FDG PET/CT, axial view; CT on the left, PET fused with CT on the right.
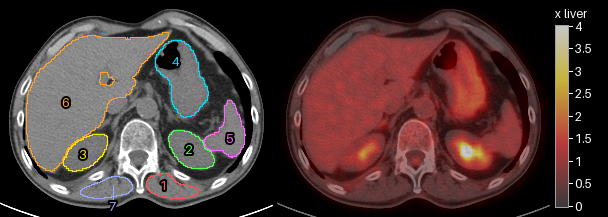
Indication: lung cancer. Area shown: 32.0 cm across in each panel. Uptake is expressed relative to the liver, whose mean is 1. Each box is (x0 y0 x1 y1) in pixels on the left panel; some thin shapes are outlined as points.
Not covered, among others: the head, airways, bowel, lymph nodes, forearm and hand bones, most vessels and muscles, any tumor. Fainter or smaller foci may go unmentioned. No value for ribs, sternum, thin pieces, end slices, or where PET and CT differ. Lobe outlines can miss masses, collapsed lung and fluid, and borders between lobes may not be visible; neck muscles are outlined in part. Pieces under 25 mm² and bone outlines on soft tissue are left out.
Lower chest and upper abdomen.
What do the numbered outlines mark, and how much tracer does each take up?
1: left deep back muscles, mean uptake 0.4 times the liver's
2: left kidney, mean uptake 2.1 times the liver's
3: right kidney, mean uptake 1.5 times the liver's
4: stomach, mean uptake 1.3 times the liver's
5: spleen, mean uptake 0.9 times the liver's
6: liver, mean uptake on this slice 1.0 times the whole liver's mean
7: right deep back muscles, mean uptake 0.4 times the liver's
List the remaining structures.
Left adrenal gland: (165 105 176 120)
Right adrenal gland: (100 117 111 126)
Left lower lobe: outline 218,52 230,59 248,89 252,130 246,148 244,100 235,81 219,62 215,54 and (228 158 240 171)
Aorta: (136 96 157 117); mean uptake 0.8 times the liver's
Inferior vena cava: (107 98 126 113)
Portal and splenic vein: (100 73 107 83)
Vertebrae (parts of two levels): (117 119 158 174) and (124 164 153 192); mean uptake 0.9 times the liver's
Right ribs: (21 77 30 94) and (17 111 22 126) and (22 150 31 168) and (90 171 104 180) and (51 185 67 193)
Left ribs: (243 74 252 89) and (251 107 258 123) and (243 147 251 163) and (172 170 188 179) and (211 178 225 188)
Increased uptake in or close to the left kidney lies at (180 141 208 160); peak above 4 times the liver's mean, the top of the scale. On PET there is increased uptake at (82 147 94 158), in or next to the right kidney (peak uptake 2.5 times the liver's mean).